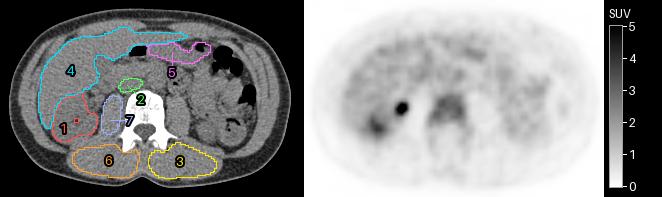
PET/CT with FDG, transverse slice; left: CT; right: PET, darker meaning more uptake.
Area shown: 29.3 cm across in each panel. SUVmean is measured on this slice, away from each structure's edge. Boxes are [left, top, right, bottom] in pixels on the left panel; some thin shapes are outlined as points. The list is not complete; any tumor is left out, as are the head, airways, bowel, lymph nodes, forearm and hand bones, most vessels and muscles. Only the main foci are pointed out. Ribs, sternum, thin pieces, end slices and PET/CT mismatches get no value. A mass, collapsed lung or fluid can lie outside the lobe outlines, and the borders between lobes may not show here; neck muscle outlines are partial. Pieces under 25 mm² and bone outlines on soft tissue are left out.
Abdomen.
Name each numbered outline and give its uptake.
1: right kidney, mean SUV 2.2
2: IVC, mean SUV 1.2
3: left paraspinal muscles, mean SUV 0.5
4: liver, mean SUV 1.4
5: stomach with its contents, mean SUV 2.0
6: right paraspinal muscles, mean SUV 0.4
7: right psoas muscle, mean SUV 0.5
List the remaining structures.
Gallbladder: [95, 56, 111, 74]
Left kidney: [197, 124, 213, 140]
Pancreas: [120, 61, 145, 74]; mean SUV 1.6
Aorta: [148, 73, 165, 88]; mean SUV 1.6
Left psoas muscle: [168, 96, 188, 134]; mean SUV 0.5
Vertebra: [119, 91, 175, 151]; mean SUV 2.6
On PET there is increased uptake at [92, 103, 102, 114], in or next to the right kidney (peak above the display maximum of SUV 5).